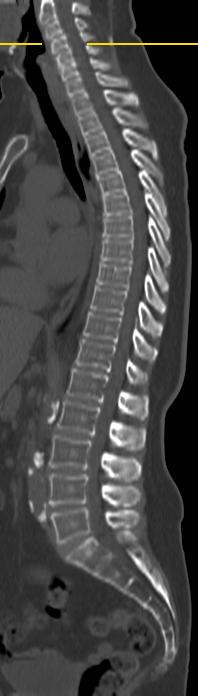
The yellow line on this side view shows where the following axial slice lies.
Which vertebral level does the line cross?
The line runs through the body of C4.
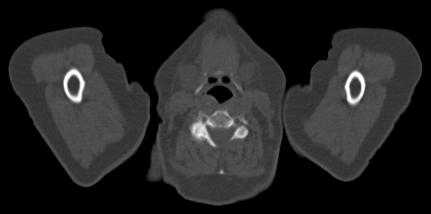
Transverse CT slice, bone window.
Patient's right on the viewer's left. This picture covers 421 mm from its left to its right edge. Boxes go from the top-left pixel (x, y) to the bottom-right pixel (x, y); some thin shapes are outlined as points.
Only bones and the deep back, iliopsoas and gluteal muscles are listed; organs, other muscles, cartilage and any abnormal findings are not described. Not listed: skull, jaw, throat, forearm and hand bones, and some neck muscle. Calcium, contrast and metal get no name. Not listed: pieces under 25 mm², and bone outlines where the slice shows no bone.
Labeled structures:
- C4 vertebra: (190, 110) to (235, 140) and (232, 127) to (247, 137) and (236, 114) to (246, 123)
- Part of C5: (236, 126) to (244, 133) and (208, 140) to (215, 146)
- Left humerus: (344, 69) to (365, 105)
- Right humerus: (63, 67) to (84, 102)